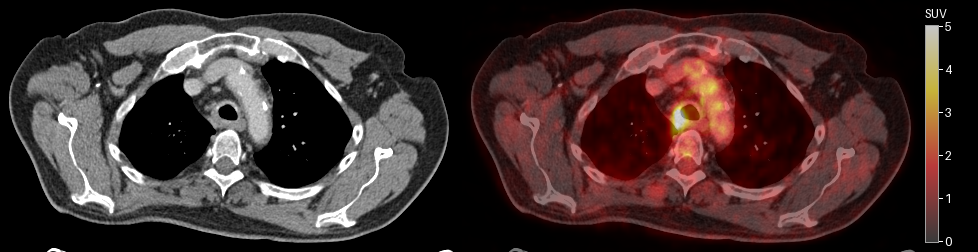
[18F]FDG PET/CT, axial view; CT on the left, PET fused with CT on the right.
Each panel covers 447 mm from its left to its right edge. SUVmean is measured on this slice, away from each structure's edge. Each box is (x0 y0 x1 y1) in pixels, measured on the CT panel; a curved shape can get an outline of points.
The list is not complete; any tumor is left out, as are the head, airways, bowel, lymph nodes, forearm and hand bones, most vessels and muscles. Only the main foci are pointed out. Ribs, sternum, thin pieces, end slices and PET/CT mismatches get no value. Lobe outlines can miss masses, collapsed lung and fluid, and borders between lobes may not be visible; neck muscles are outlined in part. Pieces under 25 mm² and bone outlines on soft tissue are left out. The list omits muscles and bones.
The slice passes through the chest.
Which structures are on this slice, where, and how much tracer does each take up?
On this slice:
Left lower lobe: (255 155 325 186); SUVmean 0.6
Left upper lobe: (255 61 351 171); SUVmean 0.6
Right upper lobe: (120 75 208 179); SUVmean 0.7
Aorta: (228 69 268 142); SUVmean 2.2
Focal uptake in the chest, near the midline, at (211 108 224 130): peak above SUV 5, the top of the scale.